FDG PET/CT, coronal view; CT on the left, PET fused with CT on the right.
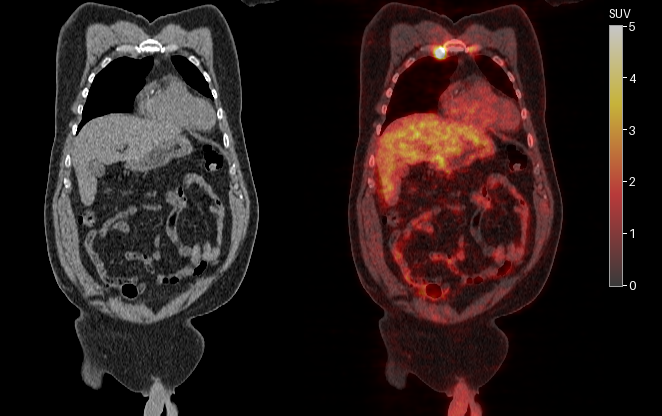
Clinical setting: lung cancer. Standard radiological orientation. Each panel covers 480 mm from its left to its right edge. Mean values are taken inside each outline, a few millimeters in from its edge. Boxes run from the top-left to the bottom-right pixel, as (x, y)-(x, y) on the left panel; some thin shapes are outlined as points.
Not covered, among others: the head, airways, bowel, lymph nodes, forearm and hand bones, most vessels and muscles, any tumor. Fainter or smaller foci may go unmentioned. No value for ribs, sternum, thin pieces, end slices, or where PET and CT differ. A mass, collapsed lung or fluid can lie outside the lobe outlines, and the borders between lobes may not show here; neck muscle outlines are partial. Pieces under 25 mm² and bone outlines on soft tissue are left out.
The plane lies in the front part of the trunk.
Gallbladder, (88, 159)-(104, 177), SUVmean 1.9. The liver is at (71, 114)-(180, 205), SUVmean 2.5. Right middle lobe, (78, 82)-(143, 130), SUVmean 0.4. Left upper lobe, outline (174, 56) (184, 58) (197, 69) (206, 82) (212, 98) (203, 95) (184, 80) (171, 59), SUVmean 0.4. Right upper lobe (93, 58)-(152, 83): SUVmean 0.4. The stomach is at (125, 137)-(191, 170), SUVmean 1.8. Myocardium, (186, 97)-(214, 130), SUVmean 1.2. Right atrium at (136, 86)-(146, 110). Left ventricle (196, 107)-(210, 125): SUVmean 1.4. Right ventricle (145, 77)-(193, 128): SUVmean 1.4. Portal and splenic vein at (119, 146)-(123, 149). Sternum: (139, 39)-(162, 51). The right ribs are at (102, 58)-(110, 66) and (88, 73)-(94, 81) and (82, 88)-(87, 96) and (78, 105)-(81, 113) and (72, 126)-(76, 134) and (65, 156)-(69, 166) and (64, 178)-(66, 183). Left ribs: (189, 56)-(197, 65) and (203, 73)-(209, 81) and (211, 90)-(216, 98) and (217, 109)-(221, 119) and (224, 135)-(228, 147).
A focus of increased uptake lies in the chest, right of the midline, next to the right upper lobe and the sternum, at (130, 47)-(140, 59); peak above SUV 5, the top of the scale.